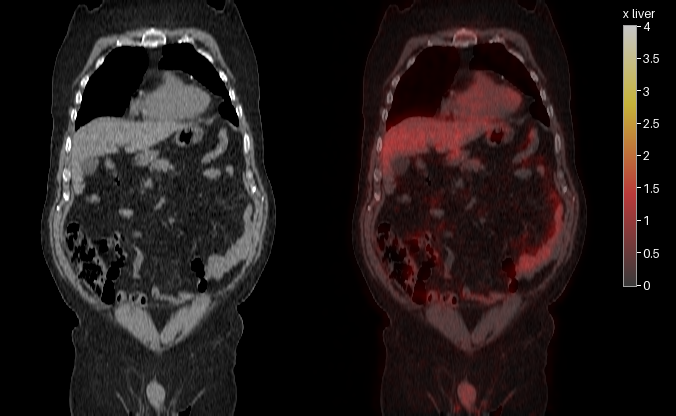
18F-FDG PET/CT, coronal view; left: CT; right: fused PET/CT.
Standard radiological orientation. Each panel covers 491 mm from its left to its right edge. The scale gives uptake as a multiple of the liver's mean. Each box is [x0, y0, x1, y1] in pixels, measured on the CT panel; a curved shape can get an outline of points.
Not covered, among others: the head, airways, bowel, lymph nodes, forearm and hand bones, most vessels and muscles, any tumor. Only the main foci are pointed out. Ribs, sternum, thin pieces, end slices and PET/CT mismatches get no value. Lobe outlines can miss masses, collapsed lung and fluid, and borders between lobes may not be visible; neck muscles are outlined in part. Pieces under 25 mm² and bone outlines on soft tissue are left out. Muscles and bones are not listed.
The plane lies in the front part of the trunk.
Outlined structures:
Gallbladder: [81, 156, 98, 174]; about 0.3 x liver
Liver: outline 93,119 123,119 124,122 182,122 185,127 174,130 165,140 153,143 148,149 136,149 135,152 126,152 124,146 119,146 117,152 106,152 105,155 84,155 80,163 83,172 83,190 82,193 74,193 73,185 71,184 73,134 78,128 86,125 87,122 92,122; here 0.9 times the whole liver's mean
Lower lobe of the right lung: [87, 106, 111, 118]
Middle lobe of the right lung: [75, 84, 136, 127]; about 0.2 x liver
Upper lobe of the left lung: outline 171,44 190,44 193,50 200,53 204,59 207,59 207,62 215,69 224,84 225,90 230,97 231,105 235,109 237,124 235,121 230,121 225,115 221,115 220,106 225,99 222,93 213,93 206,83 201,83 195,74 185,71 184,68 163,68 160,65 160,59 164,58 163,47 170,47; about 0.2 x liver
Upper lobe of the right lung: [86, 47, 147, 90]; about 0.2 x liver
Pancreas: [149, 156, 173, 171] and [144, 178, 150, 187]; about 0.3 x liver
Stomach with its contents: [174, 125, 203, 146] and [136, 150, 157, 165]; about 0.5 x liver
Heart muscle: [176, 84, 210, 118]; about 0.5 x liver
Right atrium: [130, 100, 143, 115]
Left ventricle: [185, 91, 206, 112]; about 0.6 x liver
Right ventricle: [144, 75, 187, 121]; about 0.7 x liver